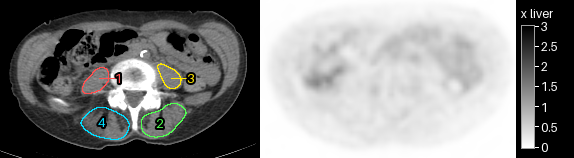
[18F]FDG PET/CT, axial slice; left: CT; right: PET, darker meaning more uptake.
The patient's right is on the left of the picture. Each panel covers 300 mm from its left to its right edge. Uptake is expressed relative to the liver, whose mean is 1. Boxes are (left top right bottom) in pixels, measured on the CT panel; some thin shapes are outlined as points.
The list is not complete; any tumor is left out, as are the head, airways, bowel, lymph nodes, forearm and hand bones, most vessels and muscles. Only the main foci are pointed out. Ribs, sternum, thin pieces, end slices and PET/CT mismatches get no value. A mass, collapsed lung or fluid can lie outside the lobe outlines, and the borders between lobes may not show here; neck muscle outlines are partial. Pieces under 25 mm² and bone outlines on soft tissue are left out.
Abdomen.
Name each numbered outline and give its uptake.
1: right psoas, mean uptake 0.4 times the liver's
2: left deep back muscles, mean uptake 0.3 times the liver's
3: left psoas, mean uptake 0.3 times the liver's
4: right deep back muscles, mean uptake 0.3 times the liver's
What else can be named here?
Left common iliac artery: (141 51 149 58)
Right common iliac artery: (132 47 141 53)
Right ilium: (53 99 64 104)
Vertebrae (parts of two levels): (111 60 153 88) and outline 152,84 151,87 153,89 171,95 162,96 158,107 156,107 154,102 145,99 146,90 126,88 145,88 and (108 87 124 104) and (111 98 125 109) and (142 100 155 108) and (129 105 140 129)